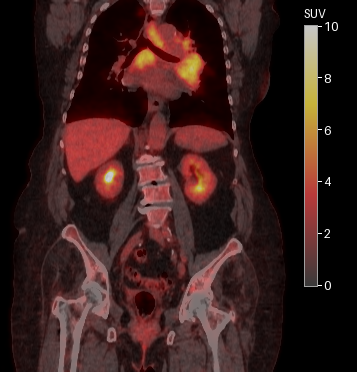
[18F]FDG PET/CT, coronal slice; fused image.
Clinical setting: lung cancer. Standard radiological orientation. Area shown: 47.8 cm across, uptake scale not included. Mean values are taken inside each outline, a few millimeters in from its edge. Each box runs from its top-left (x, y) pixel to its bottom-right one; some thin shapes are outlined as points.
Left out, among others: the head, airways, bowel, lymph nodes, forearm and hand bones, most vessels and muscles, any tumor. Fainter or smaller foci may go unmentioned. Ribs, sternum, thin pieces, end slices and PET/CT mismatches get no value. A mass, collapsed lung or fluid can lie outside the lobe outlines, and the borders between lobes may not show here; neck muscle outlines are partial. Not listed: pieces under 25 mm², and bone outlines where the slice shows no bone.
The plane lies in the middle of the trunk.
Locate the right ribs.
At (100, 4) to (107, 10) and (91, 16) to (95, 24) and (85, 28) to (89, 36) and (82, 44) to (87, 52) and (79, 58) to (84, 66) and (77, 72) to (81, 80) and (70, 89) to (73, 99) and (62, 112) to (66, 122) and (60, 140) to (62, 146) and (62, 168) to (64, 174).
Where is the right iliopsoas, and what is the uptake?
Outline (132, 182) (136, 193) (136, 217) (127, 236) (106, 267) (89, 250) (82, 239) (84, 237) (91, 242) (98, 242) (105, 246) (109, 243) (113, 221); SUVmean about 0.5.
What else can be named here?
Left iliopsoas: outline (169, 170) (188, 212) (192, 232) (193, 255) (197, 256) (225, 244) (222, 252) (217, 257) (195, 273) (190, 273) (179, 250) (173, 218) (174, 198) (171, 194) (172, 179) (168, 173); SUVmean about 0.6
Left inferior pubic (ischiopubic) ramus and ischium: (166, 330) to (174, 345)
Left gluteus minimus: (212, 263) to (228, 304); SUVmean about 0.7
Vertebrae (parts of five levels): (149, 0) to (164, 13) and (136, 154) to (155, 162) and (137, 163) to (165, 185) and (141, 182) to (170, 204) and (138, 207) to (170, 225); SUVmean about 2.3
Liver: (64, 118) to (129, 181); SUVmean about 3.1
Left common iliac vein: (149, 228) to (163, 243); SUVmean about 2.0, below the liver
Right kidney: (95, 160) to (122, 197); SUVmean about 4.8, above the liver
Right upper lobe: (88, 0) to (143, 57); SUVmean about 0.6, well below the liver
Right iliac vein: outline (140, 230) (141, 234) (139, 238) (125, 259) (121, 262) (120, 254) (124, 246) (132, 235); SUVmean about 1.9, below the liver
Left ribs: (206, 5) to (213, 11) and (218, 19) to (222, 25) and (222, 32) to (225, 39) and (223, 47) to (227, 53) and (225, 61) to (229, 67) and (226, 75) to (230, 83) and (228, 97) to (231, 104) and (231, 121) to (235, 129) and (234, 149) to (236, 155) and (233, 179) to (236, 183)
Right lower lobe: (67, 56) to (146, 125); SUVmean about 0.8, well below the liver
Right scapula: (73, 0) to (78, 1)
Aorta: (149, 112) to (165, 148) and (157, 23) to (176, 41); SUVmean about 2.2, below the liver
Right gluteus medius: (49, 242) to (69, 296); SUVmean about 0.6
Left gluteus medius: (229, 253) to (253, 301); SUVmean about 0.7
Left femur: outline (195, 297) (208, 298) (211, 300) (211, 304) (220, 311) (233, 312) (233, 320) (229, 320) (226, 323) (217, 337) (219, 371) (213, 371) (212, 351) (200, 319) (193, 317) (189, 311) (189, 304); SUVmean about 0.8
Left kidney: (177, 154) to (216, 203); SUVmean about 4.0, above the liver
Left ilium and acetabulum: outline (230, 239) (238, 240) (241, 244) (240, 252) (229, 255) (217, 268) (209, 286) (212, 295) (210, 301) (205, 299) (192, 301) (186, 308) (191, 312) (193, 320) (180, 322) (179, 309) (190, 279) (201, 268) (214, 260) (218, 254) (222, 253); SUVmean about 1.6
Left upper lobe: (167, 0) to (225, 85); SUVmean about 0.6, well below the liver
Left iliac artery: (162, 226) to (170, 241) and (180, 253) to (182, 260)
Right gluteus minimus: (64, 246) to (84, 294); SUVmean about 0.6
Right middle lobe: (99, 56) to (113, 59)
Pulmonary artery: (168, 42) to (182, 53); SUVmean about 2.6, below the liver
Left lower lobe: (170, 79) to (233, 138); SUVmean about 0.7, well below the liver
Right adrenal gland: (124, 139) to (129, 143)
Right femur: (52, 288) to (101, 371); SUVmean about 0.8
Left iliac vein: (177, 261) to (184, 274)
Right ischium: (107, 328) to (115, 341)
Spleen: (175, 125) to (227, 152); SUVmean about 2.3, below the liver
Right ilium and acetabulum: outline (67, 225) (75, 226) (78, 236) (84, 245) (102, 263) (106, 270) (108, 311) (105, 318) (97, 315) (94, 311) (99, 304) (98, 293) (95, 290) (85, 290) (82, 287) (86, 276) (85, 263) (79, 249) (72, 241) (62, 236) (62, 230); SUVmean about 1.3
Left atrium: (135, 70) to (167, 90); SUVmean about 2.1, below the liver
Increased uptake in or close to the left kidney lies at (190, 160) to (198, 167) and (191, 170) to (207, 194); brightest of these: peak SUV 8.7 in this picture. Increased uptake in or close to the right kidney lies at (102, 167) to (117, 189); peak over SUV 10, where the scale ends.
Focal uptake in the chest, left of the midline, next to the left upper lobe, at (176, 53) to (202, 85): peak SUV 8.2 in this picture. A focus of increased uptake lies in the chest, near the midline, at (134, 49) to (155, 67); peak SUV 7.0 in this picture. Focal uptake in the chest, near the midline, next to the aorta, at (147, 25) to (163, 48): peak SUV 6.3 in this picture. There is a focus of increased uptake in the chest, left of the midline, next to the left upper lobe and the pulmonary artery (peak SUV 5.8 in this picture), at (182, 39) to (189, 50).